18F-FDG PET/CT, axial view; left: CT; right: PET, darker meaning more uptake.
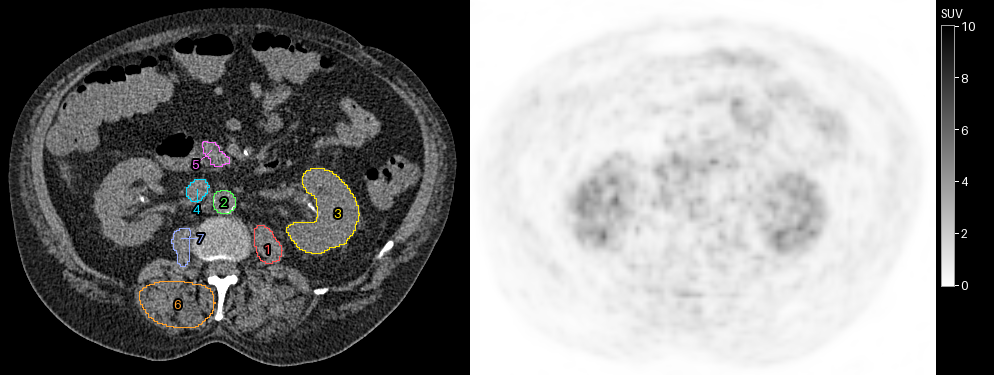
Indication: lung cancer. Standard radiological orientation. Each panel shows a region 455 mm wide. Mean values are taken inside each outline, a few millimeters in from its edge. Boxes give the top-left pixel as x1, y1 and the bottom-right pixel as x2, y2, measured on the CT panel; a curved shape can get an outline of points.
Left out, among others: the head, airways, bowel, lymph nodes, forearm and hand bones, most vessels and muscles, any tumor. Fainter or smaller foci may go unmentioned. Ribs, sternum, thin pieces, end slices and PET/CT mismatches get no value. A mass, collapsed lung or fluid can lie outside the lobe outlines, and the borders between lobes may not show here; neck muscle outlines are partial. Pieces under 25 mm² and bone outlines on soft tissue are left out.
Abdominal level.
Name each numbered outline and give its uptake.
1: left psoas, SUVmean about 1.4
2: aorta, SUVmean about 2.1
3: left kidney, SUVmean about 2.9
4: inferior vena cava, SUVmean about 2.2
5: pancreas, SUVmean about 1.8
6: right deep back muscles, SUVmean about 1.0
7: right psoas, SUVmean about 0.7
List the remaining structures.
Right kidney: x1=94 y1=157 x2=161 y2=244; SUVmean about 2.7
Liver: x1=60 y1=164 x2=68 y2=180
Left deep back muscles: x1=228 y1=277 x2=299 y2=335; SUVmean about 0.8
Vertebra: outline 213,276 219,279 228,276 236,277 235,283 225,288 219,320 216,318 219,291 215,284 208,281 208,277
Left ribs: x1=380 y1=242 x2=392 y2=255 and x1=316 y1=288 x2=327 y2=293
On PET there is increased uptake at x1=305 y1=231 x2=314 y2=240 and x1=327 y1=225 x2=332 y2=230, in or next to the left kidney (brightest of these: peak SUV 4.9 in this picture). Increased uptake in or close to the right kidney lies at x1=108 y1=196 x2=119 y2=213, x1=130 y1=230 x2=136 y2=240 and x1=141 y1=196 x2=148 y2=205; highest among them: peak SUV 5.5 in this picture.